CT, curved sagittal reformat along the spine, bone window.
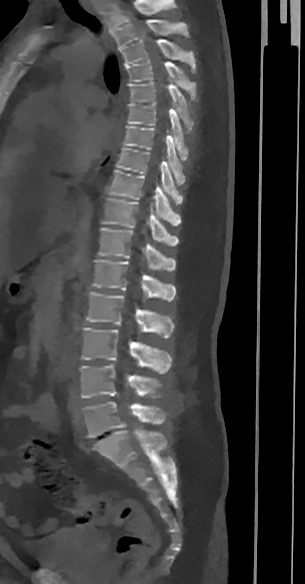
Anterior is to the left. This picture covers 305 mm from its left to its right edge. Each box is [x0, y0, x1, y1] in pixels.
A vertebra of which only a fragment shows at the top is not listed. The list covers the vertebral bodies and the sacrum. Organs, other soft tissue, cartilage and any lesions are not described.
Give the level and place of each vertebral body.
Vertebral levels from the top down:
- T2: [106, 7, 125, 25]
- T3: [114, 22, 136, 45]
- T4: [122, 40, 147, 61]
- T5: [128, 62, 152, 79]
- T6: [131, 82, 154, 99]
- T7: [130, 104, 155, 123]
- T8: [125, 124, 154, 146]
- T9: [119, 148, 149, 171]
- T10: [110, 170, 144, 196]
- T11: [106, 196, 136, 225]
- T12: [100, 226, 130, 255]
- L1: [95, 258, 125, 285]
- L2: [88, 292, 122, 321]
- L3: [83, 328, 118, 357]
- L4: [81, 364, 115, 395]
- L5: [84, 400, 120, 435]
- Sacrum and coccyx: [92, 428, 181, 569]